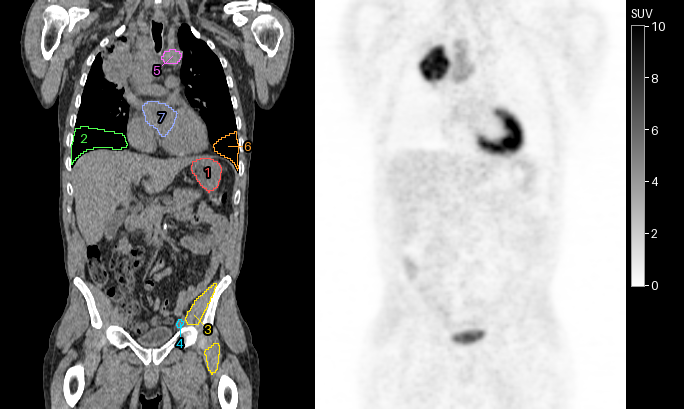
FDG PET/CT, coronal slice; left: CT; right: PET, darker meaning more uptake.
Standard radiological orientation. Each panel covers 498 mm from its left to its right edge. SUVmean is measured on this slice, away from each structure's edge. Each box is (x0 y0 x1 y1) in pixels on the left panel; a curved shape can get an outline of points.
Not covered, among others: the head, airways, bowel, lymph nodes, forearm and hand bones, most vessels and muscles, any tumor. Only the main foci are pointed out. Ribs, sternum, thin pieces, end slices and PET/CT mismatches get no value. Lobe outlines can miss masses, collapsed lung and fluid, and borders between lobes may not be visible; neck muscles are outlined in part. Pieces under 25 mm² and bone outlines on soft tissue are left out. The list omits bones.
The plane lies in the middle of the trunk.
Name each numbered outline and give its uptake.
1: stomach, SUVmean about 1.5
2: right lower lobe, SUVmean about 0.3
3: left iliopsoas, SUVmean about 0.8
4: left external iliac or femoral vein
5: aorta, SUVmean about 1.0
6: left lower lobe, SUVmean about 0.3
7: left atrium, SUVmean about 1.6
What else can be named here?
Urinary bladder: (137 326 171 346); peak SUV 7.0 in this picture
Gallbladder: (103 210 125 239); SUVmean about 0.9
Liver: (72 148 199 243); SUVmean about 1.5
Right middle lobe: (75 101 128 134); SUVmean about 0.5
Left upper lobe: (178 24 236 143); SUVmean about 0.4
Right upper lobe: (81 54 123 104); SUVmean about 0.4
Pancreas: outline 177,188 197,189 200,194 193,202 187,203 179,209 161,211 151,230 139,228 136,224 136,216 147,206 150,210 163,210 163,206 166,205 164,199 172,199 173,191; SUVmean about 1.2
Myocardium: outline 183,107 191,109 201,118 206,126 207,140 209,141 207,147 202,151 187,153 186,155 172,153 161,143 165,139 166,143 180,150 191,150 202,145 203,135 196,120 186,113 178,112 178,109; SUVmean about 6.8
Right atrium: (127 114 154 149); SUVmean about 0.8
Left ventricle: (164 113 202 149); SUVmean about 5.4
Left external iliac or femoral artery: (181 315 184 320)
Right iliac artery: (119 313 122 318)
Right external iliac vein: (120 317 126 325)
Inferior vena cava: (142 154 146 157)
Portal and splenic vein: (147 204 163 209) and (133 178 139 185)
Pulmonary artery: (137 77 177 95); SUVmean about 1.1
Left gluteus medius: (223 296 238 331); SUVmean about 1.1
Right gluteus medius: (59 300 77 333); SUVmean about 1.0
Left gluteus minimus: (215 293 228 337); SUVmean about 1.0
Right gluteus minimus: (76 291 87 325); SUVmean about 1.2
Right iliopsoas: (90 287 118 325) and (86 349 97 372); SUVmean about 0.9
Increased uptake in the chest, right of the midline, next to the right upper lobe covers (103 39 157 85) (peak over SUV 10, where the scale ends).